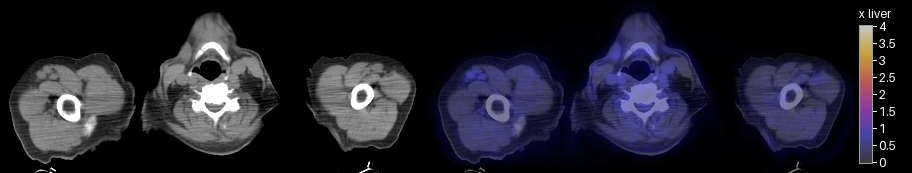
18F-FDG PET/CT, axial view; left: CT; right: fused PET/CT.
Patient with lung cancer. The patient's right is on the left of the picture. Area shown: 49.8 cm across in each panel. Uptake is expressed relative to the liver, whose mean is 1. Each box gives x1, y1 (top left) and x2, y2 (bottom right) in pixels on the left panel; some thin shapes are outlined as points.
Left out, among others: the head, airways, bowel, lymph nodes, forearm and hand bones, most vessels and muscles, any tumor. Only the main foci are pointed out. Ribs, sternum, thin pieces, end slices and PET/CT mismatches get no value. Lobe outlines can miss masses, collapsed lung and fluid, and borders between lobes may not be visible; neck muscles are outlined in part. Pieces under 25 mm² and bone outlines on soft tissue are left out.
The slice passes through the middle of the neck.
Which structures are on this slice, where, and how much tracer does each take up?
Left humerus, x1=351 y1=83 x2=373 y2=108, about 0.4 x liver. Right humerus x1=57 y1=94 x2=79 y2=120: about 0.3 x liver. Cervical vertebra at x1=190 y1=86 x2=238 y2=119.